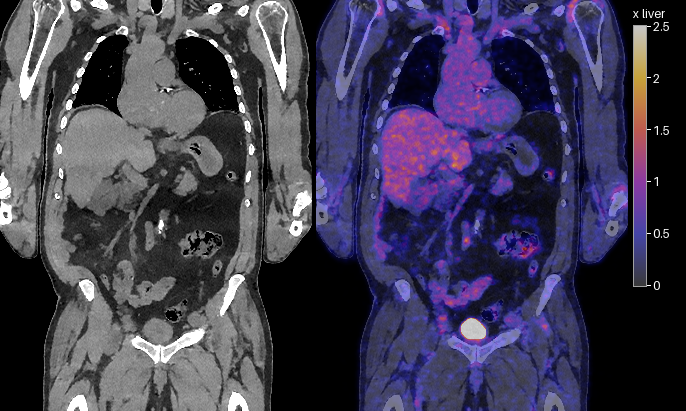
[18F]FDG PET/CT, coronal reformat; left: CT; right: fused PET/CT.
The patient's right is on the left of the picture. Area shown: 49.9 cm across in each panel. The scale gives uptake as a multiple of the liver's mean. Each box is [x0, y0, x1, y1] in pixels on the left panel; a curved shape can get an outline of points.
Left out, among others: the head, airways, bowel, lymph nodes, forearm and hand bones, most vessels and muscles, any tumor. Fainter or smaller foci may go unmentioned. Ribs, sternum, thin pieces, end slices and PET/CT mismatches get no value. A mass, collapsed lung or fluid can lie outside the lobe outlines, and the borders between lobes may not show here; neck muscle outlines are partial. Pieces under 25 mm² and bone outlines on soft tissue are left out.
The plane lies in the middle of the trunk.
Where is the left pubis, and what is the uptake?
Outline 192,331 201,331 202,333 193,343 183,345 175,350 165,363 161,361 161,346 165,346; about 0.5 x liver.
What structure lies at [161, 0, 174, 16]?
Left lobe of the thyroid, about 0.4 x liver.
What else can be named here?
Right ventricle: [153, 114, 159, 125]
Middle lobe of the right lung: [72, 81, 120, 113]; about 0.1 x liver
Right humerus: [19, 0, 64, 98] and [0, 174, 8, 188]; about 0.3 x liver
Stomach with its contents: [168, 135, 223, 175]; about 0.3 x liver
Pulmonary artery: [153, 60, 172, 84]; about 0.8 x liver
Right ribs: [115, 25, 126, 34] and [96, 36, 104, 41] and [84, 51, 91, 59] and [77, 67, 83, 76] and [72, 84, 78, 91] and [65, 100, 71, 109] and [61, 116, 65, 126] and [56, 144, 60, 153] and [59, 169, 62, 178] and [54, 195, 58, 198]
Left humerus: [257, 0, 286, 88]; about 0.2 x liver
Left iliac bone: outline 236,274 242,275 243,279 235,287 234,294 222,314 221,309 224,304 224,297 229,289 229,280; about 0.5 x liver
Right iliopsoas muscle: [86, 295, 116, 365]; about 0.2 x liver
Left ventricle: [157, 95, 196, 125]; about 0.8 x liver
Right pubis: [132, 336, 158, 363]; about 0.5 x liver
Portal or splenic vein: [121, 161, 146, 186] and [173, 174, 181, 183]; about 0.7 x liver
Aorta: [126, 37, 164, 103] and [161, 211, 165, 218]; about 0.8 x liver
Bladder: [142, 317, 172, 341]; peak above the display maximum of 2.5 x liver
Upper lobe of the left lung: [175, 36, 237, 110]; about 0.2 x liver
Right external iliac or femoral artery: [121, 315, 129, 321]
Left scapula: [238, 5, 248, 14]
Right clavicle: [91, 0, 106, 8]; about 0.5 x liver
Right lobe of the thyroid: [138, 0, 150, 9]; about 0.4 x liver
Pancreas: [119, 181, 142, 203] and [175, 170, 196, 195]; about 0.6 x liver
Right scapula: [70, 0, 79, 9]
Left ribs: [186, 29, 198, 35] and [209, 40, 217, 46] and [225, 55, 231, 61] and [230, 69, 236, 76] and [235, 85, 240, 94] and [239, 102, 243, 111] and [244, 121, 249, 130] and [249, 144, 253, 154] and [246, 171, 249, 180] and [244, 200, 248, 205]
Left external iliac or femoral vein: [188, 312, 198, 325]
Left clavicle: [208, 1, 221, 13]
Right atrium: [116, 84, 154, 126]; about 0.8 x liver
Right external iliac or femoral vein: [124, 319, 132, 330]
Upper lobe of the right lung: [81, 34, 127, 81]; about 0.2 x liver
Liver: [62, 107, 155, 206]; here 1.0 times the whole liver's mean
Heart muscle: outline 180,89 191,89 198,92 204,104 203,119 190,130 171,130 160,121 157,114 157,110 160,111 169,122 177,126 187,125 196,118 197,101 192,95 168,95 169,92; about 0.3 x liver
Gallbladder: [87, 179, 111, 208]; about 0.6 x liver
Right iliac bone: [79, 279, 92, 299]; about 0.5 x liver
Right femur: [66, 395, 87, 410]; about 0.1 x liver
Left femur: [229, 391, 248, 410]; about 0.1 x liver
IVC: [138, 127, 150, 134]
Left gluteus medius: [243, 306, 251, 316]
Left iliopsoas muscle: [202, 281, 231, 371]; about 0.2 x liver
Left external iliac or femoral artery: [193, 311, 199, 318]
Left gluteus minimus: [232, 289, 243, 316]
A focus of increased uptake lies in the lower neck or upper chest, right of the midline, next to a right rib, at [129, 27, 132, 29]; up to 1.5 x liver.